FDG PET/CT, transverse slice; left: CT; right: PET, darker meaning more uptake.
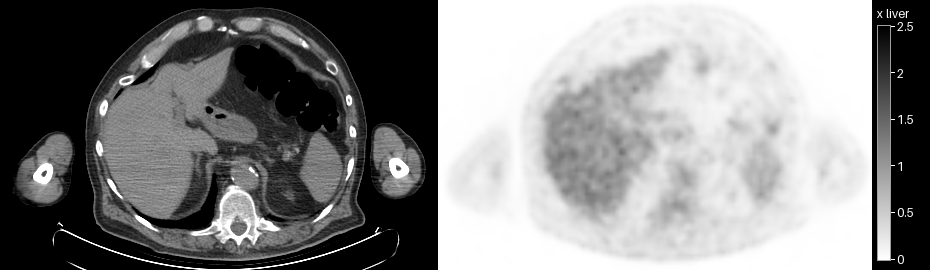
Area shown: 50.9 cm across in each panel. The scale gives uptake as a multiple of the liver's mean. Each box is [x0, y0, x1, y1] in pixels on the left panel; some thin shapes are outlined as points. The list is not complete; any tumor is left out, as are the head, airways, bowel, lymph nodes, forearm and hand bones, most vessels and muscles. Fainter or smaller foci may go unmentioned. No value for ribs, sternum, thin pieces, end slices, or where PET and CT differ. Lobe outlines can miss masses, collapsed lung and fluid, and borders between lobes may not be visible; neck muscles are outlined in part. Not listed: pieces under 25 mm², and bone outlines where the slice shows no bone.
Lower chest and upper abdomen.
The left adrenal gland is at [266, 156, 272, 162]. Right adrenal gland at [194, 154, 201, 176]. The liver is at [103, 54, 229, 218], here 1.0 times the whole liver's mean. Right lower lobe: outline 214,182 215,194 211,206 213,214 208,222 197,227 165,227 151,221 178,222 199,213 209,199. The right middle lobe is at [137, 67, 154, 82]. The spleen is at [299, 133, 342, 201], mean uptake 0.7 times the liver's. Stomach [202, 104, 256, 142]: mean uptake 0.5 times the liver's. Aorta, [230, 164, 257, 189], mean uptake 0.8 times the liver's. Inferior vena cava at [192, 146, 202, 151]. Portal and splenic vein at [175, 104, 183, 122]. The left deep back muscles are at [245, 229, 302, 252], mean uptake 0.3 times the liver's. Right deep back muscles, [171, 237, 234, 253], mean uptake 0.3 times the liver's. Left humerus, [389, 158, 407, 177], mean uptake 0.1 times the liver's. The right humerus is at [34, 163, 52, 183], mean uptake 0.2 times the liver's. Vertebra, [217, 190, 258, 243], mean uptake 0.8 times the liver's. The right ribs are at [119, 76, 132, 85] and [100, 101, 106, 115] and [96, 141, 101, 155] and [107, 179, 119, 196] and [135, 216, 156, 231] and [190, 221, 218, 234]. The left ribs are at [326, 61, 337, 74] and [347, 96, 350, 104] and [350, 127, 355, 136] and [346, 159, 353, 179] and [315, 205, 332, 221] and [258, 218, 279, 230].